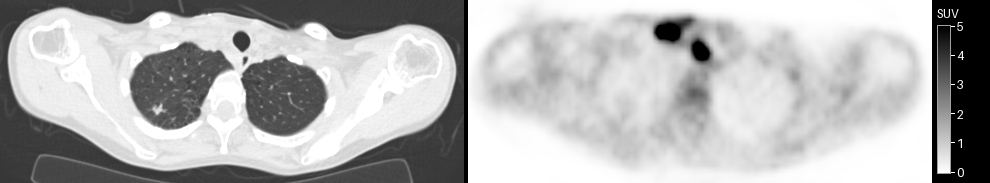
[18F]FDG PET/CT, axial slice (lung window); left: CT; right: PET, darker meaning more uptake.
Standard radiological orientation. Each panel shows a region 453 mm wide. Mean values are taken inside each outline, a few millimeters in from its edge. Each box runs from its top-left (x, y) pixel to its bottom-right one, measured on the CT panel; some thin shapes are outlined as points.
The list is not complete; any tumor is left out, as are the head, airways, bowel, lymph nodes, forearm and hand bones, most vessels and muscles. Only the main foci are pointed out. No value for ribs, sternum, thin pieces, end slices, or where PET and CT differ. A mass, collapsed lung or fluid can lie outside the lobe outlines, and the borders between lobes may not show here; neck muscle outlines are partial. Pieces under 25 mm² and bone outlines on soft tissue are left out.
The slice passes through the chest.
The upper lobe of the left lung is at (242, 55) to (325, 134), mean SUV 0.5. Upper lobe of the right lung (131, 43) to (231, 128): mean SUV 0.7. Right lobe of the thyroid: (227, 27) to (239, 38). The left paraspinal muscles are at (229, 127) to (253, 148), mean SUV 0.9. Right paraspinal muscles (194, 126) to (219, 147): mean SUV 1.1. Left clavicle at (305, 24) to (325, 39). Right clavicle at (150, 14) to (170, 27). Left humerus, (387, 35) to (441, 86), mean SUV 0.5. The right humerus is at (29, 19) to (79, 65), mean SUV 0.8. Left scapula, outline (383, 69) (403, 87) (402, 91) (386, 91) (379, 109) (356, 123) (342, 138) (335, 153) (305, 162) (303, 156) (313, 143) (335, 126) (335, 120) (338, 124) (353, 113), mean SUV 1.4. The right scapula is at outline (79, 55) (85, 59) (97, 102) (115, 117) (124, 132) (154, 154) (152, 158) (140, 156) (110, 123) (103, 124) (105, 117) (79, 82) (62, 77) (62, 68), mean SUV 1.5. The vertebrae (parts of two levels) are at (214, 71) to (242, 91) and (211, 91) to (241, 113) and outline (209, 115) (222, 123) (231, 118) (242, 120) (228, 134) (225, 143) (227, 153) (220, 151) (222, 138) (217, 129) (209, 123), mean SUV 1.7. Right ribs: (160, 43) to (177, 50) and (131, 54) to (140, 68) and (121, 80) to (128, 94) and (135, 118) to (200, 137). Left ribs at (288, 57) to (302, 63) and (317, 69) to (328, 83) and (325, 98) to (333, 116) and (254, 131) to (311, 145).
Focal uptake in the chest, right of the midline, at (186, 19) to (223, 42): peak above the display maximum of SUV 5. A focus of increased uptake lies in the chest, near the midline, next to the upper lobe of the right lung, at (223, 39) to (242, 61); peak above the display maximum of SUV 5.